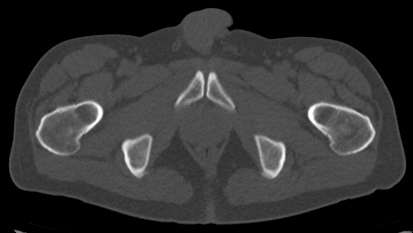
Axial CT, bone window.
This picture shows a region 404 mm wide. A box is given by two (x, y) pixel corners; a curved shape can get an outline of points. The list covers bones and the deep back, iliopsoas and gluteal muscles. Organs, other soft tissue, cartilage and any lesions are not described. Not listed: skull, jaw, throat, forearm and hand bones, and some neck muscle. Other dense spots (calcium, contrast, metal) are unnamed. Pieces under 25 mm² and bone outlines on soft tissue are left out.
Pelvic level.
[{"structure": "left ischium", "location": "(253, 135)-(285, 179)"}, {"structure": "left pubic bone", "location": "(207, 69)-(235, 113)"}, {"structure": "right ischium", "location": "(122, 134)-(152, 177)"}, {"structure": "right pubic bone", "location": "(174, 71)-(204, 110)"}, {"structure": "left femur", "location": "(308, 101)-(375, 155)"}, {"structure": "right femur", "location": "(35, 99)-(102, 155)"}, {"structure": "left gluteus maximus", "location": "(229, 156)-(371, 203)"}, {"structure": "right gluteus maximus", "location": "(38, 155)-(189, 202)"}, {"structure": "left iliopsoas", "location": "(299, 73)-(329, 95)"}, {"structure": "right iliopsoas", "location": "(82, 72)-(112, 95)"}]